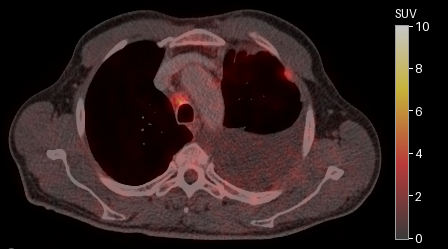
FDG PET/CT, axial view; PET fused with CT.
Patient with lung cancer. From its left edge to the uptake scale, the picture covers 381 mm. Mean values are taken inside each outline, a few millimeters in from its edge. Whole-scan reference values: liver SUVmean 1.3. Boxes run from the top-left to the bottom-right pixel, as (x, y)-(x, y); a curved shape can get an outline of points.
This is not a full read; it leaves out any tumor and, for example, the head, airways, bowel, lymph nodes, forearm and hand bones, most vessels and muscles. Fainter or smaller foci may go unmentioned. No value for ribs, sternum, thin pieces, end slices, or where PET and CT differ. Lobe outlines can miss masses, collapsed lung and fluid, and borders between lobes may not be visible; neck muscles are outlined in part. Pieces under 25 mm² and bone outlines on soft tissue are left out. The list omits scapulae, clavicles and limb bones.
Thoracic level.
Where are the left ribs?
At (257, 39)-(279, 58) and (303, 109)-(313, 156) and outline (210, 163) (220, 178) (238, 189) (248, 193) (279, 193) (267, 201) (254, 204) (227, 196) (207, 176) (206, 169).
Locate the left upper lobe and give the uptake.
At (222, 51)-(301, 135); SUVmean about 0.5, well below the liver.
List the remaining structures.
Right upper lobe: (85, 42)-(191, 184); SUVmean about 0.4, well below the liver
Left deep back muscles: (192, 191)-(221, 213); SUVmean about 0.7
Vertebrae (parts of two levels): (175, 144)-(206, 166) and outline (184, 167) (188, 167) (182, 173) (187, 185) (195, 183) (198, 178) (195, 168) (200, 168) (203, 178) (222, 191) (222, 198) (200, 187) (187, 195) (180, 186) (170, 187) (162, 195) (156, 195) (156, 188) (174, 179) (178, 168); SUVmean about 1.3
Sternum: (169, 28)-(223, 45)
Aorta: (182, 66)-(224, 128); SUVmean about 1.0, below the liver
Right deep back muscles: (155, 188)-(184, 212); SUVmean about 0.7
Right ribs: (103, 42)-(125, 61) and (77, 102)-(84, 136) and outline (173, 161) (174, 173) (158, 184) (152, 193) (119, 193) (117, 183) (130, 187) (144, 185) (162, 175)
There is a focus of increased uptake in the chest, near the midline, next to the right upper lobe (peak SUV 4.9 in this picture), at (171, 94)-(187, 107).